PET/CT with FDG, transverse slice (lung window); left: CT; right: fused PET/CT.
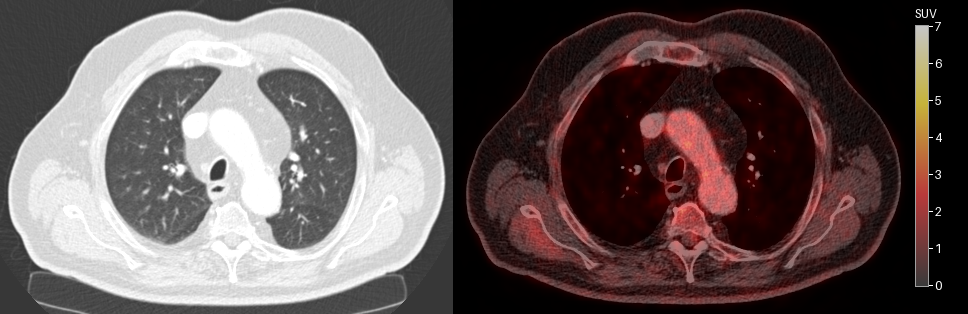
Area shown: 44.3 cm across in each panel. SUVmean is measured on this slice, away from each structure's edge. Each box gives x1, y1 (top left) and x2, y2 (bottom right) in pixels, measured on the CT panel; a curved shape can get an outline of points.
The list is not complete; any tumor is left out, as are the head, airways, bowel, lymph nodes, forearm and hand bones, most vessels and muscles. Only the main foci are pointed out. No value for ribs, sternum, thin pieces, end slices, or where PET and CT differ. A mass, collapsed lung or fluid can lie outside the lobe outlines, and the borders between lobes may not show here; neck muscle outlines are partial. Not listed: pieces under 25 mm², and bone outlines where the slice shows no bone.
The slice passes through the chest.
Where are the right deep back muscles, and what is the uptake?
At x1=188 y1=254 x2=226 y2=278; SUVmean about 0.8.
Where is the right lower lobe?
Outline 205,211 203,219 191,235 174,244 162,244 168,237 177,233 179,229.
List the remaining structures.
Left upper lobe: x1=258 y1=68 x2=357 y2=215; SUVmean about 0.5
Vertebrae (parts of two levels): x1=214 y1=204 x2=251 y2=235 and x1=213 y1=242 x2=225 y2=247 and x1=239 y1=242 x2=248 y2=247 and outline 214,245 237,251 248,247 247,252 243,253 236,262 236,281 233,283 229,279 228,264 218,252 213,250 211,247 and x1=252 y1=251 x2=268 y2=259; SUVmean about 1.9
Sternum: x1=201 y1=41 x2=245 y2=65
Right upper lobe: x1=105 y1=66 x2=220 y2=242; SUVmean about 0.5
Left scapula: outline 390,195 397,199 396,203 377,216 374,227 362,241 346,248 338,257 335,265 330,266 341,249 355,243 365,235 373,224 374,215
Left ribs: x1=290 y1=55 x2=337 y2=91 and x1=352 y1=111 x2=368 y2=151 and outline 362,179 363,195 354,218 343,235 320,255 281,261 252,241 254,233 261,241 294,251 299,256 318,253 338,236 355,189
Right ribs: outline 142,74 143,76 130,92 114,121 110,124 108,122 101,131 102,125 107,121 116,103 and outline 105,203 129,231 130,236 154,255 131,245 119,235 105,215 102,208
Right scapula: outline 68,205 73,205 81,211 88,229 98,240 119,249 137,264 130,267 120,252 97,242 89,234 80,218 70,217 64,212 63,208
Left deep back muscles: x1=239 y1=257 x2=271 y2=278; SUVmean about 0.6
Left lower lobe: x1=265 y1=203 x2=340 y2=248; SUVmean about 0.5
Aorta: x1=210 y1=109 x2=280 y2=215; SUVmean about 2.0